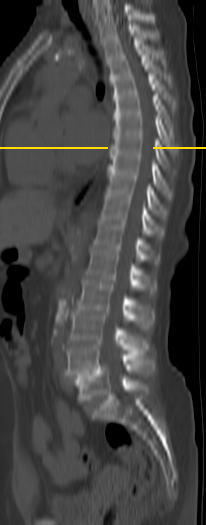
Sagittal CT along the spine; the yellow line, broken over the vertebra, marks the level of the next picture.
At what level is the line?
Level: T8.
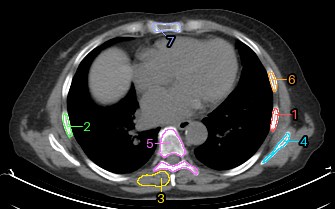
Axial CT, soft-tissue window.
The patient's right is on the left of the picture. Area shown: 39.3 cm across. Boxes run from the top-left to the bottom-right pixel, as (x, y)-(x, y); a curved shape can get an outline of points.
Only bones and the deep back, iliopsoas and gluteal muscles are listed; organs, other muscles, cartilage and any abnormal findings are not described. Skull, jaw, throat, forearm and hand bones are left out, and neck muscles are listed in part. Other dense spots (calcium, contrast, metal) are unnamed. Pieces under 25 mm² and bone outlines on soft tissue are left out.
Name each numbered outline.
1: left rib 7
2: right rib 7
3: right paraspinal muscles
4: left scapula
5: T8
6: left rib 6
7: sternum
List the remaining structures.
Part of T7: (171, 174)-(174, 185)
Left rib 5: (238, 36)-(259, 53)
Left rib 8: (223, 154)-(258, 175)
Right rib 5: (75, 40)-(99, 63)
Right rib 6: (63, 76)-(71, 97)
Right rib 8: outline (90, 162) (104, 171) (127, 178) (124, 180) (113, 180) (105, 177) (93, 169) (89, 164)
Right scapula: (49, 135)-(78, 164)
Left paraspinal muscles: (177, 171)-(208, 185)